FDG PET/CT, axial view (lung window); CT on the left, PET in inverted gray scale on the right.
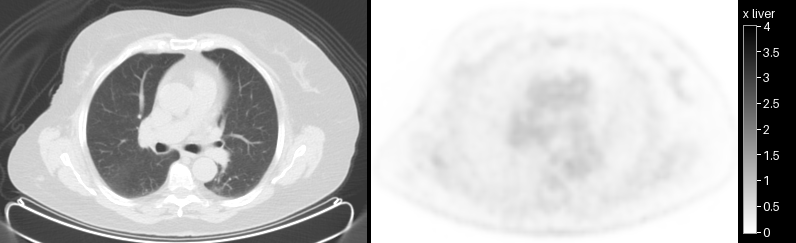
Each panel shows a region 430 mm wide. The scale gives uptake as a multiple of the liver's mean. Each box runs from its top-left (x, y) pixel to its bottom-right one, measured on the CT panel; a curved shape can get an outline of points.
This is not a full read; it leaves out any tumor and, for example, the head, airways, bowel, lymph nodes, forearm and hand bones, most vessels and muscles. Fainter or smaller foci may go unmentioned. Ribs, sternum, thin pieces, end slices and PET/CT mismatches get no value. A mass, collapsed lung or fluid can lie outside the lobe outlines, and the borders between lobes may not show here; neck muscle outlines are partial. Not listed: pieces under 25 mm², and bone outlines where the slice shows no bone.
Chest.
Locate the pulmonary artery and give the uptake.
Outline (198, 74) (205, 76) (215, 86) (213, 101) (204, 117) (177, 141) (148, 137) (150, 132) (187, 115) (192, 102) (195, 76) and (208, 149) to (224, 160); mean uptake 0.7 times the liver's.
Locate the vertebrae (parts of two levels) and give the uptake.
At (169, 165) to (193, 189) and (156, 196) to (208, 206) and (178, 208) to (181, 215); mean uptake 0.6 times the liver's.
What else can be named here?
Right deep back muscles: (146, 204) to (176, 216)
Right ribs: (94, 52) to (130, 88) and (79, 111) to (86, 147) and outline (102, 187) (121, 198) (129, 200) (133, 205) (119, 204) (110, 200) (101, 190) (100, 188)
Left scapula: (272, 146) to (305, 182)
Aorta: (159, 83) to (191, 113) and (192, 157) to (215, 181); mean uptake 0.7 times the liver's
Left ribs: (239, 49) to (273, 88) and (276, 125) to (283, 159) and outline (255, 190) (258, 191) (258, 193) (244, 204) (234, 206) (221, 204) (223, 201) (236, 200)
Sternum: (170, 39) to (196, 49)
Left upper lobe: (201, 49) to (277, 171); mean uptake 0.2 times the liver's
Right lower lobe: (109, 150) to (179, 197); mean uptake 0.3 times the liver's
Left lower lobe: (205, 160) to (264, 197); mean uptake 0.3 times the liver's
Left deep back muscles: (186, 204) to (213, 215)
Right upper lobe: (86, 52) to (183, 186); mean uptake 0.2 times the liver's
Right scapula: (61, 153) to (95, 194)